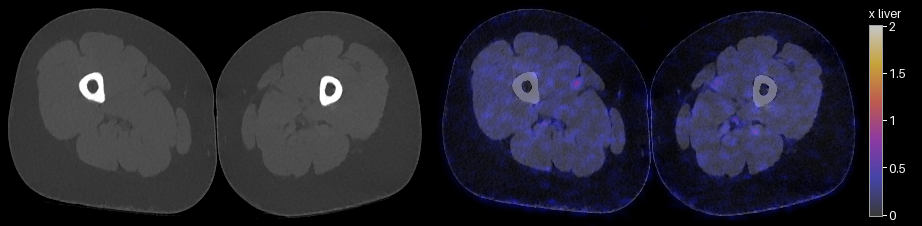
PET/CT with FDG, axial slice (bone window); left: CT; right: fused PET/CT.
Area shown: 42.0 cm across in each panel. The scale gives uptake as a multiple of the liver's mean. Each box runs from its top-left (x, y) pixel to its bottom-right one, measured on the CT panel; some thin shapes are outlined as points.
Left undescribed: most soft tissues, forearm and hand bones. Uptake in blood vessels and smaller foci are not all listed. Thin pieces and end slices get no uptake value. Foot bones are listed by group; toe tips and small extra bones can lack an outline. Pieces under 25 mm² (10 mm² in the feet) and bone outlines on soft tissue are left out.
The slice passes through the thighs.
Structures:
- Left femur: (319, 74) to (343, 105); mean uptake 0.1 times the liver's
- Right femur: (78, 70) to (105, 102); mean uptake 0.1 times the liver's